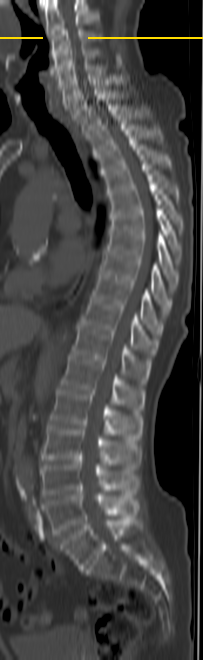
The yellow line on this side view shows where the following axial slice lies.
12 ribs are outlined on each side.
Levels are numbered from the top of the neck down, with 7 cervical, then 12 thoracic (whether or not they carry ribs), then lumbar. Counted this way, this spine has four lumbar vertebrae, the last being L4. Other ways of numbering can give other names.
The slice is at C3.
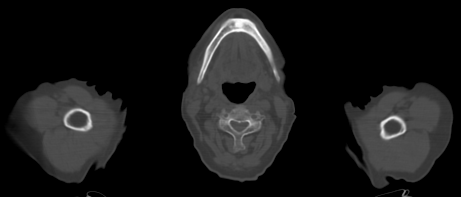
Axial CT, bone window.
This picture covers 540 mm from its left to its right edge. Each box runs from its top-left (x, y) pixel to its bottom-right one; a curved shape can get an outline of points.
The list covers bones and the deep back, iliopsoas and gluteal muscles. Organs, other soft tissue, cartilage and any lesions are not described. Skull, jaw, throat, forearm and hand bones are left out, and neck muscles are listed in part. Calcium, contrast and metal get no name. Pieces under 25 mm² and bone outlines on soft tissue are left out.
Structures:
- C3 vertebra: (218, 108) to (264, 151)
- Left humerus: (379, 115) to (406, 140)
- Right humerus: (63, 107) to (91, 132)